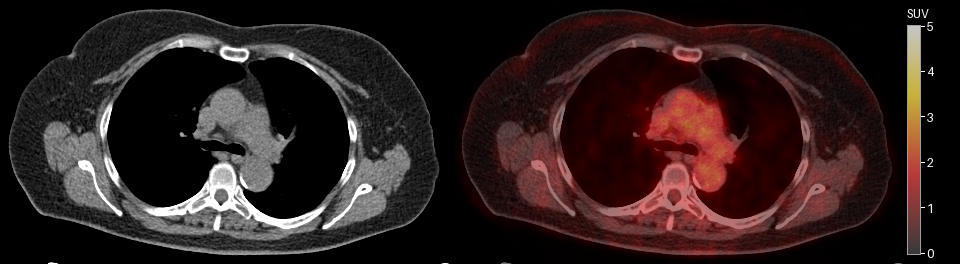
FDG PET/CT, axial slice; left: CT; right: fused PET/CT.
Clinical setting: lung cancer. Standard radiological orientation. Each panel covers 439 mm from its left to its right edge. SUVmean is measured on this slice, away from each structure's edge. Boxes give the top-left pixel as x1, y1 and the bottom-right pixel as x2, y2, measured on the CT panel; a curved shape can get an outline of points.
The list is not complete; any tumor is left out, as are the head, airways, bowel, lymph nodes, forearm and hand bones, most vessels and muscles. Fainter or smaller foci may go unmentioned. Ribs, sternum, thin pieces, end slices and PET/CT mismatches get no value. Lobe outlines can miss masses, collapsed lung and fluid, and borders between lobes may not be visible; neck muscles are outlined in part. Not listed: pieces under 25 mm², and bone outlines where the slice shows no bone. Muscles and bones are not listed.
The slice passes through the chest.
Lower lobe of the left lung x1=245 y1=179 x2=328 y2=218: mean SUV 0.6. Lower lobe of the right lung, x1=123 y1=157 x2=216 y2=205, mean SUV 0.6. Upper lobe of the left lung x1=249 y1=59 x2=348 y2=190: mean SUV 0.4. Upper lobe of the right lung x1=108 y1=48 x2=244 y2=178: mean SUV 0.5. Aorta x1=240 y1=157 x2=273 y2=191 and x1=212 y1=89 x2=245 y2=124: mean SUV 1.9. The pulmonary artery is at x1=234 y1=108 x2=276 y2=161, mean SUV 2.0.